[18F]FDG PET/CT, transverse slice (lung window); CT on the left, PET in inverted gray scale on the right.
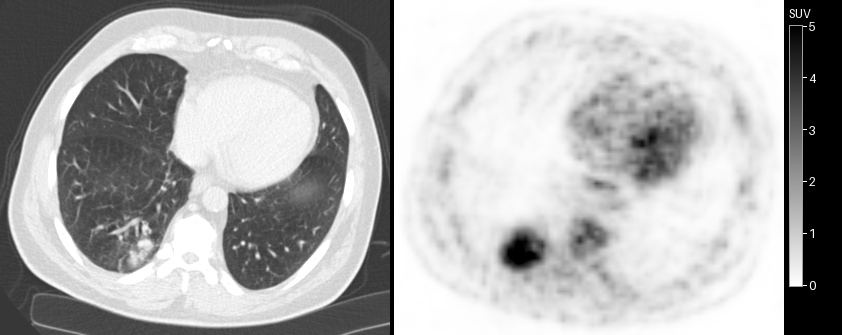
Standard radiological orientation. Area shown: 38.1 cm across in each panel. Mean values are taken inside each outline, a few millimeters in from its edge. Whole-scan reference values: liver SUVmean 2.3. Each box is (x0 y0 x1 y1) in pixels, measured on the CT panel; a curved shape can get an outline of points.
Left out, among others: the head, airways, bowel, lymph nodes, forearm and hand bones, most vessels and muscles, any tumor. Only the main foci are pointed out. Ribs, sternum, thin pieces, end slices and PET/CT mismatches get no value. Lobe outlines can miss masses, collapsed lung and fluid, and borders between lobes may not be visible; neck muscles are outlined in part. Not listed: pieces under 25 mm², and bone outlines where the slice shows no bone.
The slice passes through the chest.
[{"structure": "left lower lobe", "location": "(222 152 346 290)", "uptake": "SUVmean 0.3, well below the liver"}, {"structure": "right lower lobe", "location": "(57 135 193 273)", "uptake": "SUVmean 0.3, well below the liver"}, {"structure": "right middle lobe", "location": "(62 54 187 148)", "uptake": "SUVmean 0.2, well below the liver"}, {"structure": "left upper lobe", "location": "(311 85 349 161)", "uptake": "SUVmean 0.4, well below the liver"}, {"structure": "myocardium", "location": "(225 100 313 184)", "uptake": "SUVmean 2.5, similar to the liver"}, {"structure": "right atrium", "location": "(176 100 222 159)", "uptake": "SUVmean 1.8, below the liver"}, {"structure": "left ventricle", "location": "(239 109 304 167)", "uptake": "SUVmean 2.9, above the liver"}, {"structure": "right ventricle", "location": "(202 79 295 138)", "uptake": "SUVmean 1.5, below the liver"}, {"structure": "aorta", "location": "(202 186 227 210)", "uptake": "SUVmean 1.3, below the liver"}, {"structure": "inferior vena cava", "location": "(176 142 206 164)"}, {"structure": "left deep back muscles", "location": "(190 276 237 310)", "uptake": "SUVmean 0.9"}, {"structure": "right deep back muscles", "location": "(132 272 179 300)", "uptake": "SUVmean 1.1"}, {"structure": "vertebrae (parts of two levels)", "location": "(157 215 216 284) and (182 272 187 290)", "uptake": "SUVmean 2.6"}, {"structure": "right ribs", "location": "(60 86 79 118) and (48 152 55 188) and outline 56,220 69,236 82,265 63,244 57,231 and (158 244 172 260) and (120 265 154 282)"}, {"structure": "left ribs", "location": "(337 100 353 134) and (344 172 352 205) and outline 325,242 327,242 326,250 306,275 289,287 283,288 296,279 300,268 and (220 272 239 293)"}]
A focus of increased uptake lies in the right lung field, in or next to the right lower lobe, at (109 233 150 269); peak above SUV 5, the top of the scale.